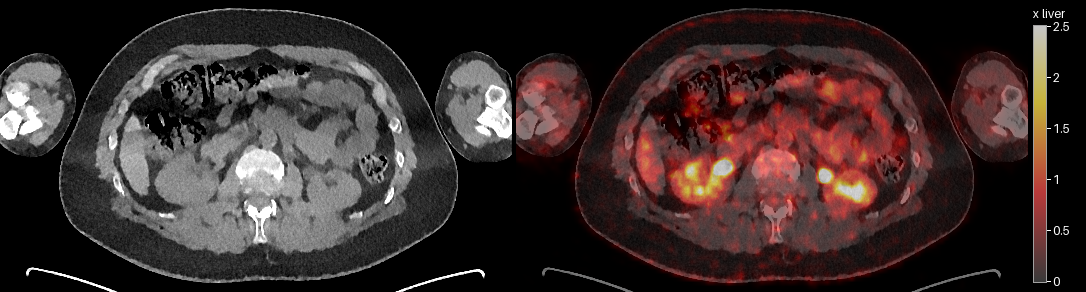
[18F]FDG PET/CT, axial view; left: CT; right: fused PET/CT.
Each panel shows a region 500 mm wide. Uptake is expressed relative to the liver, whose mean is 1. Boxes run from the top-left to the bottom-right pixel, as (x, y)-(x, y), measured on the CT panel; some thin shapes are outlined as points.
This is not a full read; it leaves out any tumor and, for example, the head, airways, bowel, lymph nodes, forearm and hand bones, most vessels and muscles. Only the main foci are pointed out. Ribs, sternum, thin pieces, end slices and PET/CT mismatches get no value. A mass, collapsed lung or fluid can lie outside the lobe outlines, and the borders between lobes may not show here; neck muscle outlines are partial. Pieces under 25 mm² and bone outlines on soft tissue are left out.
Abdominal level.
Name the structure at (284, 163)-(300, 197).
Left psoas, mean uptake 0.1 times the liver's.
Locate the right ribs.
At (109, 137)-(116, 148) and (114, 174)-(123, 194) and (160, 214)-(173, 217).
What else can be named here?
Left kidney: (308, 170)-(361, 207); mean uptake 1.6 times the liver's
Left deep back muscles: (266, 212)-(337, 250); mean uptake 0.2 times the liver's
Left ribs: (391, 120)-(400, 131) and (397, 152)-(404, 167) and (385, 188)-(393, 202) and (351, 212)-(362, 217)
Right kidney: (155, 153)-(217, 204); mean uptake 1.4 times the liver's
Right humerus: (21, 119)-(40, 133)
Liver: (120, 116)-(148, 193); mean uptake on this slice 0.8 times the whole liver's mean
Right deep back muscles: (175, 215)-(253, 250); mean uptake 0.2 times the liver's
Aorta: (259, 129)-(277, 147); mean uptake 0.7 times the liver's
Right psoas: (220, 169)-(234, 199); mean uptake 0.1 times the liver's
Inferior vena cava: (229, 137)-(243, 150)
Vertebrae (parts of two levels): (236, 150)-(283, 192) and (241, 199)-(248, 215) and (270, 199)-(278, 218) and (247, 206)-(271, 242); mean uptake 0.7 times the liver's
Increased uptake in or close to the left kidney lies at (302, 169)-(315, 182) and (321, 184)-(348, 200); highest among them: peak above 2.5 times the liver's mean, the top of the scale. On PET there is increased uptake at (171, 166)-(178, 175), (181, 187)-(186, 194) and (196, 159)-(216, 181), in or next to the right kidney (highest among them: peak above 2.5 times the liver's mean, the top of the scale).